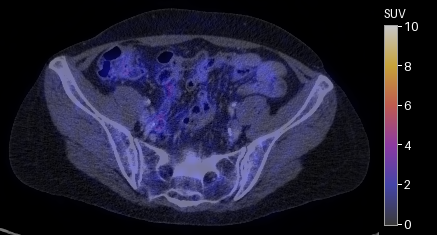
18F-FDG PET/CT, axial slice; PET fused with CT.
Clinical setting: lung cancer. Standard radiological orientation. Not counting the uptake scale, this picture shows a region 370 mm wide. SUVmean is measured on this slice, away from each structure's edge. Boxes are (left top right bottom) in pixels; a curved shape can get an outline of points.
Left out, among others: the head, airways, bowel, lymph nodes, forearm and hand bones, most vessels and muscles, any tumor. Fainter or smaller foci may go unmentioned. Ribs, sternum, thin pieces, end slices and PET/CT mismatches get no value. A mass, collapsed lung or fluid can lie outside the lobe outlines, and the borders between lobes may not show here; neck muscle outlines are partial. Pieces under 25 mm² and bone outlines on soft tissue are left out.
Pelvis.
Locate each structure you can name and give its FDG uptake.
Left iliac artery: (230 103 236 111). Right iliac artery at (143 100 149 105). The left iliac vein is at (231 120 241 134). Right iliac vein at (139 110 149 123). Left gluteus maximus, outline 294,163 301,164 295,177 261,199 242,205 265,178, mean SUV 0.5. The right gluteus maximus is at outline 66,141 81,147 91,158 116,173 138,193 142,203 122,196 69,160 63,151, mean SUV 0.5. Left gluteus medius outline 328,103 332,104 333,115 321,140 283,163 270,176 263,176 274,147 293,130 316,120: mean SUV 0.7. Right gluteus medius outline 46,92 52,92 63,106 101,133 115,162 103,162 57,128 46,105: mean SUV 0.8. Left gluteus minimus at (296 110 319 128). Right gluteus minimus: outline 53,76 58,78 62,91 83,112 87,113 93,122 71,111 60,102 54,88. The left iliopsoas muscle is at (236 83 310 135), mean SUV 0.8. The right iliopsoas muscle is at (76 75 141 125), mean SUV 0.8. Left iliac bone, outline 319,75 326,76 332,88 322,96 312,114 276,138 255,183 234,200 240,163 245,155 243,149 292,118 308,99, mean SUV 1.3. Right iliac bone, outline 56,56 64,56 82,94 100,112 129,130 135,140 138,156 135,188 123,176 102,124 69,97 60,76 49,68, mean SUV 1.2. Sacrum (136 141 242 206): mean SUV 1.1.